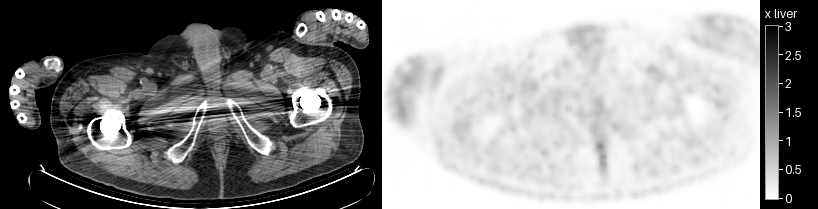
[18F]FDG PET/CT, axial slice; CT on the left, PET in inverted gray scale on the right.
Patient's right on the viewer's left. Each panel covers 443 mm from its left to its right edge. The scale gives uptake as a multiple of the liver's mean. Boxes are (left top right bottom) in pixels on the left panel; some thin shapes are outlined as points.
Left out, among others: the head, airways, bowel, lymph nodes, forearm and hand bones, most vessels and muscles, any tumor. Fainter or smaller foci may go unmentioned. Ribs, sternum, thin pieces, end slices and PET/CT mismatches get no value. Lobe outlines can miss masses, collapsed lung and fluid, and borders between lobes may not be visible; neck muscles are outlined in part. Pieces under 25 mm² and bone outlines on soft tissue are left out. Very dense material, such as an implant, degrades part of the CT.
The slice passes through the pelvis.
[{"structure": "left gluteus maximus", "location": "(250 130 335 181)", "uptake": "mean uptake 0.3 times the liver's"}, {"structure": "right gluteus maximus", "location": "(96 154 195 187)", "uptake": "mean uptake 0.3 times the liver's"}, {"structure": "left inferior pubic (ischiopubic) ramus and ischium", "location": "outline 223,99 235,102 246,121 268,138 272,148 267,154 258,152 249,144 240,126 232,118 229,108 223,104", "uptake": "mean uptake 0.3 times the liver's"}, {"structure": "right inferior pubic (ischiopubic) ramus and ischium", "location": "outline 204,101 209,106 202,115 192,147 181,161 172,162 166,158 166,152 189,132 196,110", "uptake": "mean uptake 0.3 times the liver's"}, {"structure": "left femur", "location": "(290 89 331 127)", "uptake": "mean uptake 0.1 times the liver's"}, {"structure": "right femur", "location": "(86 111 130 150)", "uptake": "mean uptake 0.2 times the liver's"}]